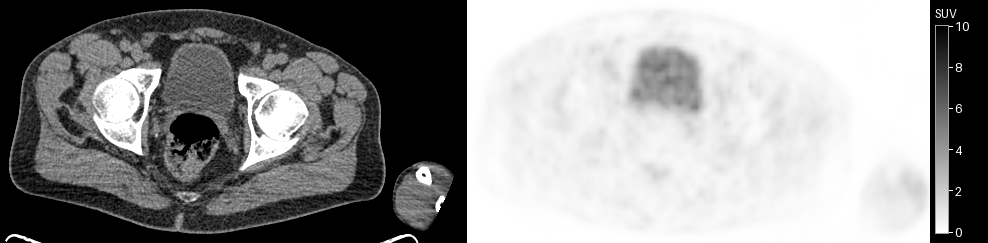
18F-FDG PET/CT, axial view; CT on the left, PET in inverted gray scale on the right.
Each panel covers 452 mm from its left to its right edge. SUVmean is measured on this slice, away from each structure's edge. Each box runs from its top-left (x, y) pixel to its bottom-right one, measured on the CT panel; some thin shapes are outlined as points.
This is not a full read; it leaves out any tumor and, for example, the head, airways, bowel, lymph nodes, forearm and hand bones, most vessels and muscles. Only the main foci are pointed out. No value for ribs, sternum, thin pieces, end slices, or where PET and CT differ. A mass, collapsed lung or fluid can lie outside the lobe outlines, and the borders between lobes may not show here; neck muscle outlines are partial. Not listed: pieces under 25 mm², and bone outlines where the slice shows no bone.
Pelvic level.
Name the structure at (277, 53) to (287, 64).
Left external iliac or femoral artery.
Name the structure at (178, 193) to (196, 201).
Coccyx or lowest sacrum.
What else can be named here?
Left gluteus maximus: (209, 154) to (353, 213); SUVmean 0.6
Left hip bone around the acetabulum: (238, 73) to (294, 170); SUVmean 1.0
Right hip bone around the acetabulum: (97, 68) to (160, 153); SUVmean 0.8
Right external iliac or femoral artery: (120, 40) to (130, 50)
Left iliopsoas: (278, 59) to (321, 90); SUVmean 0.5
Left gluteus medius: (317, 142) to (339, 156)
Right gluteus maximus: (38, 137) to (164, 207); SUVmean 0.5
Left femur: (255, 89) to (307, 139); SUVmean 0.5
Right gluteus minimus: outline (66, 82) (70, 84) (74, 103) (90, 120) (94, 133) (81, 129) (69, 116) (63, 99) (63, 85); SUVmean 0.6
Right external iliac or femoral vein: (131, 44) to (144, 61)
Left external iliac or femoral vein: (263, 54) to (276, 69)
Right gluteus medius: (37, 82) to (74, 138); SUVmean 0.7
Urinary bladder: (161, 44) to (234, 112); peak SUV 5.6 in this picture
Right iliopsoas: (78, 40) to (122, 66); SUVmean 0.6
Right femur: (93, 78) to (138, 121); SUVmean 0.5
Increased uptake in or close to the urinary bladder lies at (166, 89) to (175, 98), (173, 52) to (229, 104) and (223, 97) to (231, 109); brightest of these: peak SUV 5.6 in this picture.